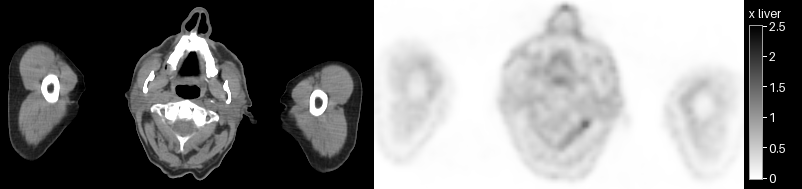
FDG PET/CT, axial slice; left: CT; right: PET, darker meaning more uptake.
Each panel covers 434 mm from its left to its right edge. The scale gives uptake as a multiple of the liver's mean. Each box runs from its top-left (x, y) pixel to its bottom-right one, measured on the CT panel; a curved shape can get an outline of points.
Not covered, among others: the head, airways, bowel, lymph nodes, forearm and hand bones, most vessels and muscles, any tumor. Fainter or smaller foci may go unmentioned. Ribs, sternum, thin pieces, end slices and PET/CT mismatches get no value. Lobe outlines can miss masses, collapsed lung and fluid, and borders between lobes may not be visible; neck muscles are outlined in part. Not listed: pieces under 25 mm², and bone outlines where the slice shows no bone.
Level of the upper cervical spine.
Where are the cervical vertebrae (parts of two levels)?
Outline (184, 101) (215, 113) (217, 120) (210, 121) (211, 117) (207, 114) (202, 123) (197, 123) (192, 116) (194, 108) (184, 103) (177, 107) (174, 118) (166, 117) (163, 108) (159, 113) (151, 110) (154, 105) and (180, 106) to (190, 117) and (179, 137) to (186, 150).
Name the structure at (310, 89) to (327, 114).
Left humerus, about 0.5 x liver.
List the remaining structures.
Right humerus: (42, 73) to (58, 101); about 0.3 x liver